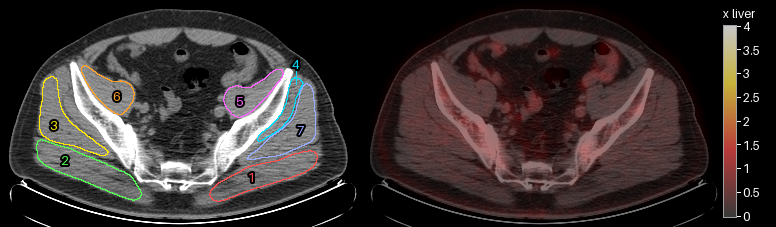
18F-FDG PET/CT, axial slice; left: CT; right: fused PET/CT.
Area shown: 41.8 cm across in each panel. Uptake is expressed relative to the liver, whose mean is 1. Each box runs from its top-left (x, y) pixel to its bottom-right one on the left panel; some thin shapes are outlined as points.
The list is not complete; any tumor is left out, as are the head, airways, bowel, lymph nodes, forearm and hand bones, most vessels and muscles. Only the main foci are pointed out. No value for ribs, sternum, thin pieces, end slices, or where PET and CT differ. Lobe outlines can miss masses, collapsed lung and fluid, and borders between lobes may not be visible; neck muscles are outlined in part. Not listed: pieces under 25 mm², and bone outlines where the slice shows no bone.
Pelvis.
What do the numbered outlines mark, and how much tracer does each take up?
1: left gluteus maximus, mean uptake 0.2 times the liver's
2: right gluteus maximus, mean uptake 0.2 times the liver's
3: right gluteus medius, mean uptake 0.3 times the liver's
4: left gluteus minimus, mean uptake 0.3 times the liver's
5: left iliopsoas, mean uptake 0.2 times the liver's
6: right iliopsoas, mean uptake 0.3 times the liver's
7: left gluteus medius, mean uptake 0.3 times the liver's
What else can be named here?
Left iliac artery: (217, 95) to (223, 101)
Right iliac artery: (134, 102) to (140, 107)
Left iliac vein: (214, 105) to (224, 117)
Right iliac vein: (140, 103) to (148, 112)
Right gluteus minimus: outline (61, 70) (67, 72) (71, 96) (96, 129) (97, 137) (76, 123) (64, 107) (57, 79); mean uptake 0.3 times the liver's
Left ilium: outline (286, 69) (290, 69) (292, 73) (277, 118) (225, 170) (216, 166) (216, 153) (225, 134) (237, 120) (251, 114) (267, 100); mean uptake 0.5 times the liver's
Right ilium: outline (72, 62) (95, 99) (128, 126) (136, 149) (135, 160) (128, 166) (78, 108) (72, 84); mean uptake 0.6 times the liver's
Sacrum: outline (130, 131) (135, 136) (144, 165) (150, 174) (160, 175) (161, 165) (168, 162) (189, 165) (189, 174) (193, 177) (215, 165) (215, 179) (209, 184) (193, 183) (183, 190) (180, 189) (179, 182) (171, 181) (166, 189) (155, 181) (140, 181) (135, 174) (137, 149) and (215, 136) to (223, 154); mean uptake 0.3 times the liver's